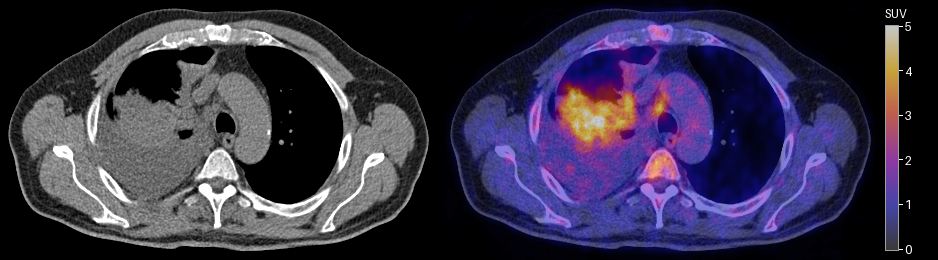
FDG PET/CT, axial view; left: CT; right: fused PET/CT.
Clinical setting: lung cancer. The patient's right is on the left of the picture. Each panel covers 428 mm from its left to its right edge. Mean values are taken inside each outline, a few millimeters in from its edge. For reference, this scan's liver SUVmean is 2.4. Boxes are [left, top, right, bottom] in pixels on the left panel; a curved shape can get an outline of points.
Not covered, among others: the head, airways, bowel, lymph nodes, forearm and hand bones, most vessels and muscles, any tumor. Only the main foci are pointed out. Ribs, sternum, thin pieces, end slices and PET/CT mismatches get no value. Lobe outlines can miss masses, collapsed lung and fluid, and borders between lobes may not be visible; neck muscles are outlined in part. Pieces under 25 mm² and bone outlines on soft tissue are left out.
Chest.
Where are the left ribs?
At [263, 33, 284, 46] and [320, 69, 347, 109] and [337, 135, 350, 172] and outline 236,183 243,190 279,204 304,203 325,190 327,194 310,211 285,215 257,208.
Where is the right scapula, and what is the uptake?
Outline 61,145 67,146 72,152 77,180 111,212 124,218 127,225 95,219 102,214 103,209 96,199 76,183 70,161 54,152 54,147; SUVmean 1.3.
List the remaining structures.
Sternum: [203, 25, 234, 42]
Vertebrae (parts of two levels): [200, 149, 238, 178] and [200, 184, 210, 188] and [225, 186, 233, 191] and outline 199,187 210,189 214,193 234,189 234,194 225,198 221,204 219,226 214,225 215,213 211,201 199,191 and [240, 198, 248, 206]; SUVmean 2.8
Right deep back muscles: [179, 198, 211, 223]; SUVmean 0.8
Aorta: [220, 73, 270, 163]; SUVmean 1.5, below the liver
Left deep back muscles: [223, 199, 254, 225]; SUVmean 1.1
Left scapula: outline 374,153 381,153 382,160 365,171 358,192 335,212 332,219 334,228 322,230 335,209 357,190 361,183 364,163
Right ribs: [142, 36, 168, 54] and [88, 96, 99, 143] and [100, 170, 131, 202]
Left upper lobe: [242, 47, 341, 195]; SUVmean 0.5, well below the liver
Increased uptake in the chest, right of the midline covers [118, 87, 191, 143] (peak above SUV 5, the top of the scale). There is a focus of increased uptake in the chest, near the midline, next to the aorta (peak SUV 4.6 in this picture), at [212, 100, 222, 114].